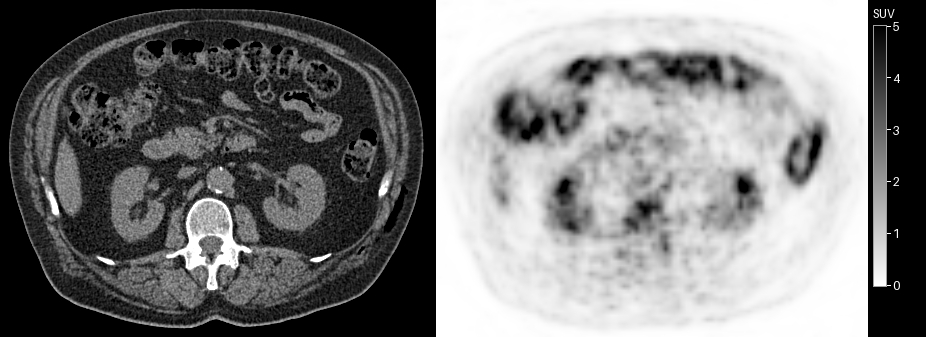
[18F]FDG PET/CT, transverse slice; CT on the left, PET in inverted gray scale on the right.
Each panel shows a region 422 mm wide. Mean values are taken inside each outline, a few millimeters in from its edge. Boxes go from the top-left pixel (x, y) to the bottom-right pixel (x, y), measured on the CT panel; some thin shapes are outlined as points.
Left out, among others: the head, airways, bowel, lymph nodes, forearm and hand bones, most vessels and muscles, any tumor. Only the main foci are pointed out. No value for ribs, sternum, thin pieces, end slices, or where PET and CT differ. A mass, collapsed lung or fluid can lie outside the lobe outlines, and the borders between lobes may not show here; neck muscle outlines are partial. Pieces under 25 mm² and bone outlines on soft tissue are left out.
Abdominal level.
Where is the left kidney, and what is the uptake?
At (262, 163) to (326, 229); mean SUV 2.7.
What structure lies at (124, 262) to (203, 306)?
Right paraspinal muscles, mean SUV 0.8.
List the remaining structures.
Liver: (54, 139) to (81, 215); mean SUV 1.7
Vertebrae (parts of two levels): outline (208, 197) (226, 205) (233, 241) (252, 251) (241, 250) (236, 256) (238, 264) (235, 267) (221, 249) (224, 239) (218, 235) (198, 239) (196, 242) (201, 250) (190, 269) (183, 255) (167, 256) (187, 246) (190, 241) (188, 213) (197, 200) and (207, 254) to (227, 289) and (194, 256) to (204, 266); mean SUV 3.0
Right ribs: (45, 188) to (58, 213) and (97, 256) to (113, 263)
Left paraspinal muscles: (221, 254) to (298, 303); mean SUV 0.7
IVC: (177, 167) to (195, 178)
Aorta: (207, 167) to (232, 192); mean SUV 1.5
Right kidney: (110, 165) to (164, 239); mean SUV 3.0
Right psoas muscle: (167, 210) to (183, 246); mean SUV 1.4
Pancreas: (176, 127) to (215, 158); mean SUV 2.1
Left psoas muscle: (234, 205) to (256, 239); mean SUV 1.3
Left ribs: (379, 179) to (387, 195) and (311, 253) to (330, 261)
On PET there is increased uptake at (302, 177) to (315, 193), in or next to the left kidney (peak above the display maximum of SUV 5). On PET there is increased uptake at (121, 179) to (134, 197) and (131, 221) to (139, 228), in or next to the right kidney (highest among them: peak above the display maximum of SUV 5).
There is also increased uptake at (63, 98) to (107, 140), (228, 59) to (269, 82), (132, 60) to (163, 83), (373, 133) to (384, 167), (270, 58) to (284, 81) and (116, 112) to (128, 133) (brightest of these: peak above the display maximum of SUV 5), outside the named organs.